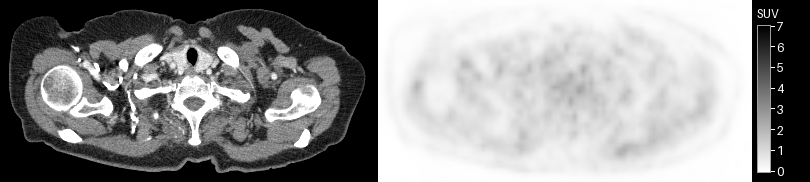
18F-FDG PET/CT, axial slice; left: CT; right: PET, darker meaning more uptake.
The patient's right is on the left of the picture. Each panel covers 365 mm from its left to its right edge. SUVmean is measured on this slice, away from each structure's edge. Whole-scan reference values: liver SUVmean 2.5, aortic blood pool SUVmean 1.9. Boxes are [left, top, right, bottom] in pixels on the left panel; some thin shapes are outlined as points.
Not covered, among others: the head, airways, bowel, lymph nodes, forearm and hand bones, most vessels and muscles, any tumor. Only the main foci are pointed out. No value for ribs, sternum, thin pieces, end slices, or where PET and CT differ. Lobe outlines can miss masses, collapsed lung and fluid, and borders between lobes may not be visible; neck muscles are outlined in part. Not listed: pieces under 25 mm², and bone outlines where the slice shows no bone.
Level of the thoracic inlet.
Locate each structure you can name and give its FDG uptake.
On this slice:
- Left thyroid lobe: [192, 46, 212, 71]; SUVmean 1.1, below the liver
- Right thyroid lobe: [172, 45, 189, 74]
- Left deep back muscles: [201, 114, 224, 139]; SUVmean 0.9
- Right deep back muscles: [161, 114, 188, 139]; SUVmean 0.9
- Left clavicle: [217, 46, 238, 66]
- Right clavicle: [134, 43, 162, 68]; SUVmean 0.9
- Right humerus: [41, 65, 83, 111]; SUVmean 0.5
- Left scapula: [265, 85, 319, 121] and [295, 129, 310, 147]; SUVmean 0.9
- Right scapula: [67, 96, 112, 117] and [59, 129, 80, 142]; SUVmean 0.8
- Vertebra: outline 195,77 209,86 212,96 221,104 201,115 197,126 198,142 192,144 189,141 193,135 192,126 180,110 172,107 172,103 178,85 189,79 192,83; SUVmean 1.8
- Right rib: [135, 87, 170, 98]
- Left rib: [216, 86, 248, 102]